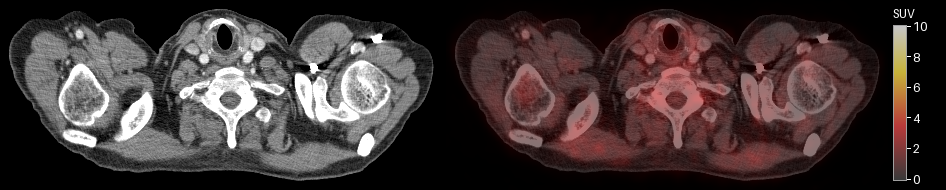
[18F]FDG PET/CT, axial slice; left: CT; right: fused PET/CT.
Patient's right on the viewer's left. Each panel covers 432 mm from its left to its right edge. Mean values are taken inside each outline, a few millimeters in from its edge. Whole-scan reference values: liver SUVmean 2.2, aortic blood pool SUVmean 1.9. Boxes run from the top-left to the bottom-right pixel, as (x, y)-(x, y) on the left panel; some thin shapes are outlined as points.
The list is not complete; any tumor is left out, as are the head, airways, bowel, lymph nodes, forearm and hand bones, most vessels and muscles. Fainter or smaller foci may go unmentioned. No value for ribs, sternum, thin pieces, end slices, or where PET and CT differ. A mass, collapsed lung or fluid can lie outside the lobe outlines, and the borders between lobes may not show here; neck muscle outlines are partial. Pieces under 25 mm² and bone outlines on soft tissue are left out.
Level of the thoracic inlet.
[{"structure": "left thyroid lobe", "location": "(242, 36)-(249, 52)"}, {"structure": "right thyroid lobe", "location": "(197, 34)-(206, 51)"}, {"structure": "left deep back muscles", "location": "(238, 117)-(262, 145)", "uptake": "SUVmean 1.1"}, {"structure": "right deep back muscles", "location": "(198, 114)-(222, 142)", "uptake": "SUVmean 1.4"}, {"structure": "left clavicle", "location": "(295, 73)-(314, 118)", "uptake": "SUVmean 1.3"}, {"structure": "right clavicle", "location": "(116, 92)-(153, 139)", "uptake": "SUVmean 1.4"}, {"structure": "left humerus", "location": "(341, 60)-(390, 115)", "uptake": "SUVmean 0.8"}, {"structure": "right humerus", "location": "(59, 64)-(109, 127)", "uptake": "SUVmean 1.2"}, {"structure": "left scapula", "location": "(313, 79)-(361, 122) and (358, 134)-(374, 155)", "uptake": "SUVmean 1.1"}, {"structure": "right scapula", "location": "(65, 128)-(95, 146)", "uptake": "SUVmean 0.8"}, {"structure": "vertebrae (parts of three levels)", "location": "(217, 68)-(242, 76) and outline (237, 77) (247, 81) (256, 103) (237, 120) (234, 128) (236, 145) (229, 147) (228, 128) (223, 118) (200, 100) (206, 97) (215, 78) and (255, 108)-(270, 122)", "uptake": "SUVmean 1.8"}, {"structure": "right rib", "location": "(180, 82)-(207, 97)"}, {"structure": "left rib", "location": "(256, 83)-(283, 94)"}]